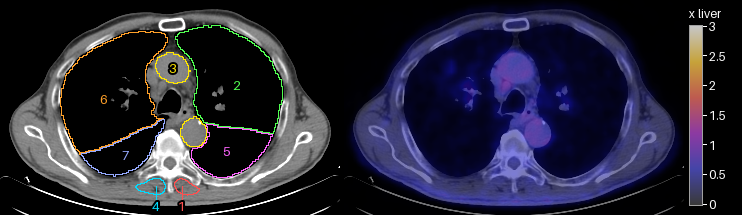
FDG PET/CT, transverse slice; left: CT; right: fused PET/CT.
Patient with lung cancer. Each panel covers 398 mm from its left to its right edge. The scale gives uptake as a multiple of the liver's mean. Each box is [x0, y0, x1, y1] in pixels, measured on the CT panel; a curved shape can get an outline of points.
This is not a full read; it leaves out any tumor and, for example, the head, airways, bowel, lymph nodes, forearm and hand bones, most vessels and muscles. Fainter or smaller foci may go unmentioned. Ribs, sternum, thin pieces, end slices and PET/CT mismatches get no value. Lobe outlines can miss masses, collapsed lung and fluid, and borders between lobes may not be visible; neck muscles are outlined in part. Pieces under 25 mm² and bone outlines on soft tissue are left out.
Thoracic level.
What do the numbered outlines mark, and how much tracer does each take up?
1: left deep back muscles, mean uptake 0.4 times the liver's
2: left upper lobe, mean uptake 0.2 times the liver's
3: aorta, mean uptake 0.7 times the liver's
4: right deep back muscles, mean uptake 0.4 times the liver's
5: left lower lobe, mean uptake 0.2 times the liver's
6: right upper lobe, mean uptake 0.2 times the liver's
7: right lower lobe, mean uptake 0.2 times the liver's
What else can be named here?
Left scapula: outline 302,132 308,132 311,135 310,140 298,144 288,160 281,166 251,182 256,175 272,170 281,164 291,153 297,136
Right scapula: outline 26,126 39,129 49,148 51,157 60,164 82,174 87,182 52,160 45,143 39,138 29,135 25,130
Sternum: [159, 18, 184, 31]
Vertebrae (parts of two levels): [158, 130, 183, 149] and outline 158,141 161,142 160,147 163,150 182,150 182,163 195,173 199,183 194,184 180,174 156,174 140,180 140,173 157,159 and [168, 183, 172, 192]
Right ribs: [87, 34, 112, 49] and [58, 59, 72, 76] and [52, 88, 59, 106] and outline 59,128 63,129 67,135 79,157 77,162 84,170 77,166 68,154 60,137 and [149, 150, 155, 162]
Left ribs: [233, 29, 257, 42] and [274, 60, 286, 78] and [277, 102, 287, 136] and outline 187,152 195,167 209,177 223,179 247,172 247,178 241,183 231,185 205,183 185,162